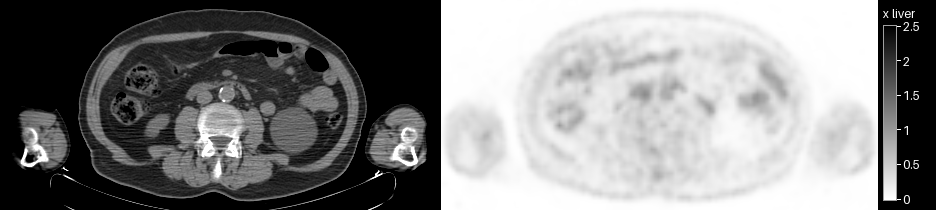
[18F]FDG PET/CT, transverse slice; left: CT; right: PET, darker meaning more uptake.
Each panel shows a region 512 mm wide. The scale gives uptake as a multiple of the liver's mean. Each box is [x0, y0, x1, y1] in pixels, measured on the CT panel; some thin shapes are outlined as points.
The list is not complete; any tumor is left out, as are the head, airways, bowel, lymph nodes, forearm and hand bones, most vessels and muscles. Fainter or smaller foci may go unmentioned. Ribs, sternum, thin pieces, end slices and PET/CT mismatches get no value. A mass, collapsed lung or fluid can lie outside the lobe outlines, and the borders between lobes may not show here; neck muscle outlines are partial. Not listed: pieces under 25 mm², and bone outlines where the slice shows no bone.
Abdominal level.
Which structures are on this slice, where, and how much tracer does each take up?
[{"structure": "right kidney", "location": "[145, 114, 169, 136]"}, {"structure": "aorta", "location": "[218, 86, 234, 100]", "uptake": "mean uptake 0.8 times the liver's"}, {"structure": "inferior vena cava", "location": "[197, 91, 212, 103]"}, {"structure": "left deep back muscles", "location": "[224, 155, 269, 187]", "uptake": "mean uptake 0.4 times the liver's"}, {"structure": "right deep back muscles", "location": "[164, 154, 211, 185]", "uptake": "mean uptake 0.3 times the liver's"}, {"structure": "left psoas", "location": "[245, 110, 261, 146]", "uptake": "mean uptake 0.3 times the liver's"}, {"structure": "right psoas", "location": "[175, 107, 196, 142]", "uptake": "mean uptake 0.4 times the liver's"}, {"structure": "vertebrae (parts of two levels)", "location": "[196, 114, 241, 157] and [205, 146, 214, 156] and [225, 148, 234, 155] and [214, 163, 220, 176]"}]